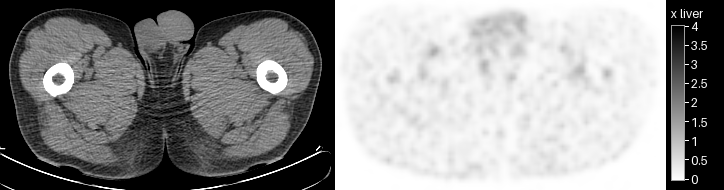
FDG PET/CT, axial slice; CT on the left, PET in inverted gray scale on the right.
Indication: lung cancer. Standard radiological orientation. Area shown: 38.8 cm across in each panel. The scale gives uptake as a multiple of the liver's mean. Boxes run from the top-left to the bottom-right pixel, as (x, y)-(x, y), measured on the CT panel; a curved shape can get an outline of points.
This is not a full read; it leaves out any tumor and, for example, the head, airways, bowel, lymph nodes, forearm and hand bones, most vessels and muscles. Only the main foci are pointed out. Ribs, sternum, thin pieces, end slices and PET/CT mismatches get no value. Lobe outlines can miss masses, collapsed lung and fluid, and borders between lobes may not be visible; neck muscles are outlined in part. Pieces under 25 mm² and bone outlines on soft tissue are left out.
Level of the upper thighs, below the pelvic bones.
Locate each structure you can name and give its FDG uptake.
Anatomy and uptake:
Left gluteus maximus: (230, 104)-(288, 155); mean uptake 0.2 times the liver's
Right gluteus maximus: (41, 108)-(110, 161); mean uptake 0.2 times the liver's
Left femur: (257, 60)-(287, 93); mean uptake 0.4 times the liver's
Right femur: (43, 62)-(73, 95); mean uptake 0.4 times the liver's